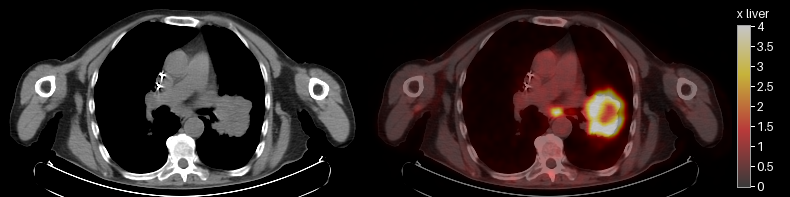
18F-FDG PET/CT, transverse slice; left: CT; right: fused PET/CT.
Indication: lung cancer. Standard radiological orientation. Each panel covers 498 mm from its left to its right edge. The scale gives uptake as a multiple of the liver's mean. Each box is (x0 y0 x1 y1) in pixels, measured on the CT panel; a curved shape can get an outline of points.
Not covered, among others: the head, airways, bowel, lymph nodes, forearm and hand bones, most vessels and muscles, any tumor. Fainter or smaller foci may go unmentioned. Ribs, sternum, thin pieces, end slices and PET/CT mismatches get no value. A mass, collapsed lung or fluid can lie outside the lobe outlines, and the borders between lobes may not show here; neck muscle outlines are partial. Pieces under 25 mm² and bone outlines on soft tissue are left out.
Thoracic level.
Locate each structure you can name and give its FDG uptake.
The left lower lobe is at (197 113 262 169), mean uptake 0.4 times the liver's. Right lower lobe (101 111 179 172): mean uptake 0.3 times the liver's. Left upper lobe (202 26 264 114): mean uptake 0.3 times the liver's. Right upper lobe (95 22 196 128): mean uptake 0.2 times the liver's. Aorta (165 50 188 74) and (183 116 203 137): mean uptake 0.8 times the liver's. The pulmonary artery is at (153 53 208 104), mean uptake 0.8 times the liver's. Left deep back muscles: (188 175 213 184). Right deep back muscles: (161 174 180 184). The left humerus is at (308 77 328 99), mean uptake 0.3 times the liver's. The right humerus is at (35 75 55 96), mean uptake 0.3 times the liver's. Sternum: (165 16 197 26). The vertebrae (parts of two levels) are at (174 135 186 139) and outline 187,137 194,145 192,163 205,170 207,176 203,179 196,173 181,171 159,179 159,176 174,163 170,148 172,142 177,147 185,147 and (180 172 186 180). Right ribs at (112 34 123 48) and (91 72 97 86) and (89 101 94 113) and (92 123 98 137) and (100 146 109 162) and outline 169,156 171,160 170,165 155,177 134,179 126,176 128,173 145,174 158,171 166,164. The left ribs are at (235 32 247 47) and (260 65 266 81) and (265 96 269 108) and (262 122 267 135) and (256 143 263 157) and (194 156 198 161) and (229 167 247 175).
An area of increased uptake lies in the left lung field, in or next to the left lower lobe, covering (215 87 257 139); peak above 4 times the liver's mean, the top of the scale. A focus of increased uptake lies in the chest, near the midline, next to the aorta, at (180 106 198 117); peak above 4 times the liver's mean, the top of the scale.